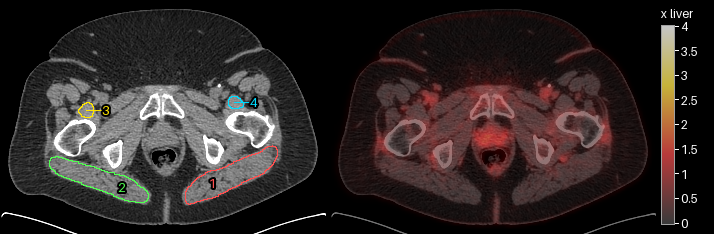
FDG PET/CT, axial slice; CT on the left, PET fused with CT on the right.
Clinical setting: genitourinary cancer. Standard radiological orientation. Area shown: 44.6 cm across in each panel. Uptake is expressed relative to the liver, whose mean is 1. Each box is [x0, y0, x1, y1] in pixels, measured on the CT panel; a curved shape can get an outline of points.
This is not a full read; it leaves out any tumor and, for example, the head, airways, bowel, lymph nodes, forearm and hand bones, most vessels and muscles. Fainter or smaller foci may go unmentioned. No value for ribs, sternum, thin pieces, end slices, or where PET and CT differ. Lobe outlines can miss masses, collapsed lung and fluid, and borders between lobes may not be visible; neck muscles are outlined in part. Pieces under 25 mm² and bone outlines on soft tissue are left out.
Pelvic level.
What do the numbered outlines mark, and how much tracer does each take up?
1: left gluteus maximus, about 0.3 x liver
2: right gluteus maximus, about 0.2 x liver
3: right iliopsoas muscle, about 0.3 x liver
4: left iliopsoas muscle, about 0.3 x liver
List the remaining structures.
Left ischium: [203, 134, 223, 164]; about 0.5 x liver
Left pubis: [162, 92, 183, 118]; about 0.7 x liver
Right ischium: [103, 140, 122, 167]; about 0.4 x liver
Right pubis: [139, 92, 159, 119]; about 0.7 x liver
Left femur: [225, 111, 273, 147]; about 0.3 x liver
Right femur: [54, 119, 95, 156]; about 0.2 x liver